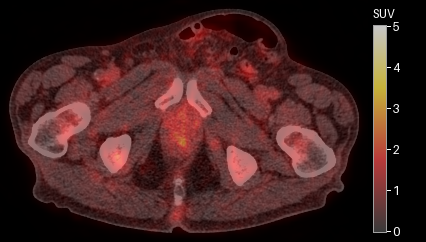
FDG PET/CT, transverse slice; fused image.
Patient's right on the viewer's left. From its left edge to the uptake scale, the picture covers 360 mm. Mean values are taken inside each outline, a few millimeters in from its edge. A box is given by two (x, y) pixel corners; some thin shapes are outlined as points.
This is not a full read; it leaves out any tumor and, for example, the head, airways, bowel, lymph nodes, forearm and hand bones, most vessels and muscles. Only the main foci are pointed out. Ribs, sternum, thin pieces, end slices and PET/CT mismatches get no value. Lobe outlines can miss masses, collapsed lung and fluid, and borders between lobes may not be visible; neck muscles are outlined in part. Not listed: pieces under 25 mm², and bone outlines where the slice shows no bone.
Pelvis.
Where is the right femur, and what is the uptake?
At (28, 102)-(90, 157); SUVmean 0.9.
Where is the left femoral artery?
At (269, 89)-(276, 97).
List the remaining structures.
Left gluteus maximus: (191, 180)-(312, 219); SUVmean 0.5
Left ischium: (226, 146)-(256, 185); SUVmean 1.4
Coccyx or lowest sacrum: (175, 183)-(181, 204)
Right gluteus maximus: (42, 161)-(161, 217); SUVmean 0.6
Left pubic bone: (186, 78)-(210, 119); SUVmean 1.1
Left femur: (276, 125)-(335, 177); SUVmean 0.9
Right pubic bone: (156, 77)-(182, 110); SUVmean 1.2
Right iliopsoas: (59, 78)-(90, 97); SUVmean 0.8
Left iliopsoas: (279, 101)-(307, 122); SUVmean 0.8
Right ischium: (100, 135)-(130, 173); SUVmean 1.3
Right femoral artery: (94, 69)-(104, 79)